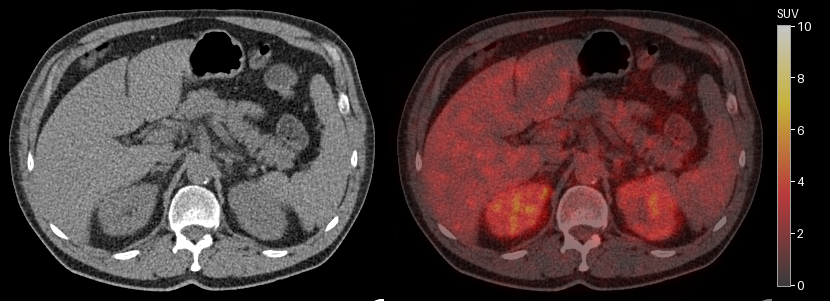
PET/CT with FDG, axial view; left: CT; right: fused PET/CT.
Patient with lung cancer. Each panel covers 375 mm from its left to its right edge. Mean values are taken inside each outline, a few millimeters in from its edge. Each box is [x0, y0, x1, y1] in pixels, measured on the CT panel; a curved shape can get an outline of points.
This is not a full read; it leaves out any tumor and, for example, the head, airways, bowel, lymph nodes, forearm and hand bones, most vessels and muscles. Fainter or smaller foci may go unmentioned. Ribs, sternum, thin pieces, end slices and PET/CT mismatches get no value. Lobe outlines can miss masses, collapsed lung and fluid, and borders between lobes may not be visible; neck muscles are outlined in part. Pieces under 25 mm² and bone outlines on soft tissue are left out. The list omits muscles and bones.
Abdominal level.
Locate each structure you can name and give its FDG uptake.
On this slice:
- Left adrenal gland: [219, 151, 242, 167]
- Right adrenal gland: [151, 165, 170, 173]
- Left kidney: [228, 181, 287, 239]; SUVmean 2.9, above the liver
- Right kidney: [97, 183, 158, 234]; SUVmean 3.9, above the liver
- Liver: [34, 40, 194, 241]; SUVmean 2.1
- Pancreas: outline 199,89 213,91 217,97 230,103 241,119 260,135 279,141 281,147 293,155 291,164 279,168 257,156 259,147 249,150 244,140 229,133 228,126 211,114 203,113 191,119 177,116 186,94; SUVmean 1.2, below the liver
- Spleen: outline 317,74 322,75 330,86 341,115 347,137 348,167 344,194 335,213 324,224 316,224 308,230 295,208 272,200 257,183 269,172 282,172 290,178 296,172 307,171 319,156 325,125 311,96 311,80; SUVmean 1.7, below the liver
- Stomach: [185, 29, 244, 82]; SUVmean 0.2, well below the liver
- Aorta: [186, 155, 213, 182]; SUVmean 2.3, similar to the liver
- Inferior vena cava: [159, 151, 179, 164]
- Portal and splenic vein: [146, 128, 174, 142] and [208, 118, 230, 142]; SUVmean 1.7, below the liver
Increased uptake in or close to the left kidney lies at [261, 193, 270, 215]; peak SUV 4.8 in this picture. On PET there is increased uptake at [103, 201, 113, 210], [121, 192, 148, 234] and [151, 187, 161, 199], in or next to the right kidney (highest among them: peak SUV 5.5 in this picture).